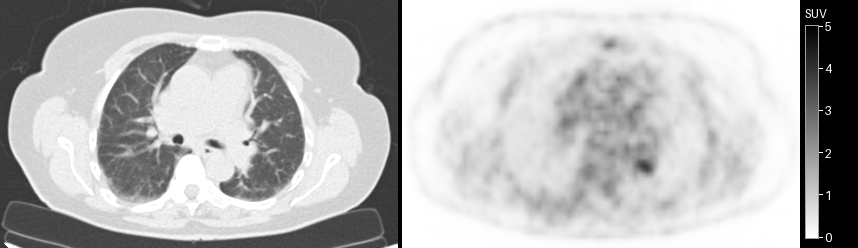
18F-FDG PET/CT, axial view (lung window); left: CT; right: PET, darker meaning more uptake.
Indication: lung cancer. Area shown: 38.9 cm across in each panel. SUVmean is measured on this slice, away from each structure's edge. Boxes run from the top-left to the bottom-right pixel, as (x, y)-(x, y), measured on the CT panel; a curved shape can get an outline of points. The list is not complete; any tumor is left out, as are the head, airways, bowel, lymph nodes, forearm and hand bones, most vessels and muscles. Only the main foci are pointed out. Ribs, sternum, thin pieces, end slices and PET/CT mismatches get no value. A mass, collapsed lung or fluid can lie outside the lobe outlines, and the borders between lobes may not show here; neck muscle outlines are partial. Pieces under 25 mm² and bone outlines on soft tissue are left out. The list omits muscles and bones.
The slice passes through the chest.
| Structure | Location | Uptake |
|---|---|---|
| left lower lobe | (220, 169)-(278, 200) | - |
| right lower lobe | (110, 145)-(191, 198) | SUVmean about 0.7 |
| left upper lobe | (232, 51)-(304, 190) | SUVmean about 0.6 |
| right upper lobe | (97, 43)-(196, 179) | SUVmean about 0.6 |
| aorta | (172, 66)-(208, 102) and (206, 154)-(233, 181) | SUVmean about 1.5 |
| pulmonary artery | (165, 66)-(245, 156) | SUVmean about 1.6 |
A focus of increased uptake lies in the chest, left of the midline, next to the left lower lobe and the left upper lobe, at (237, 161)-(248, 171); peak SUV 3.9 in this picture.